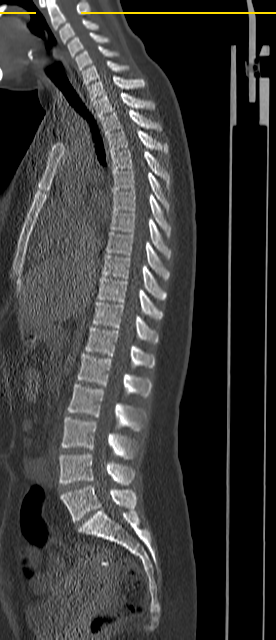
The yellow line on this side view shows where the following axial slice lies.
The line crosses the C2 vertebral body.
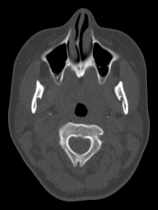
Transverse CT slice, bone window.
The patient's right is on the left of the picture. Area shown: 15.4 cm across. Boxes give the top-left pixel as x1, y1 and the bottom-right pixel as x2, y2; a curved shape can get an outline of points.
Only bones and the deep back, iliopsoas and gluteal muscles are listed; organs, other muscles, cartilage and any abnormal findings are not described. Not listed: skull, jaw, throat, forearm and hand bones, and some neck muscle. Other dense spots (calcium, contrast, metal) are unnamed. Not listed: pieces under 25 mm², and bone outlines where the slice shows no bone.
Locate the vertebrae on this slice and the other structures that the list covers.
C2: x1=60 y1=123 x2=102 y2=165